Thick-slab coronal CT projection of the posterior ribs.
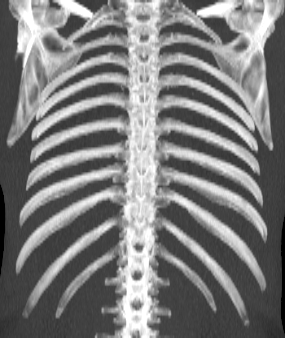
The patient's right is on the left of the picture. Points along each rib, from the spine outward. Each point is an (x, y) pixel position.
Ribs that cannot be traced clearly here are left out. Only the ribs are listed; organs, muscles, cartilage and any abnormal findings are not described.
Right 1st rib: (114, 13) (93, 18)
Right 2nd rib: (114, 22) (72, 38)
Right 3rd rib: (114, 39) (93, 44)
Right 4th rib: (114, 58) (93, 62) (73, 73)
Right 5th rib: (114, 78) (93, 81) (73, 89)
Right 6th rib: (114, 98) (93, 102) (72, 110)
Right 7th rib: (113, 123) (92, 127) (71, 133)
Right 8th rib: (112, 149) (91, 153) (70, 159)
Right 9th rib: (112, 171) (91, 177) (70, 185)
Right 10th rib: (111, 194) (90, 202) (69, 215)
Right 11th rib: (110, 223) (88, 238) (67, 255)
Right 12th rib: (108, 256) (87, 272) (66, 296)
Left 1st rib: (173, 10) (193, 16)
Left 2nd rib: (172, 20) (193, 26) (214, 36)
Left 3rd rib: (172, 39) (193, 40)
Left 4th rib: (172, 58) (193, 62) (214, 72)
Left 5th rib: (173, 80) (193, 83) (214, 93)
Left 6th rib: (172, 101) (193, 105) (213, 114)
Left 7th rib: (171, 124) (192, 131) (213, 139)
Left 8th rib: (171, 150) (191, 155) (212, 164)
Left 9th rib: (170, 173) (191, 182) (212, 192)
Left 10th rib: (169, 196) (190, 207) (210, 222)
Left 11th rib: (168, 225) (188, 241) (208, 260)
Left 12th rib: (167, 255) (187, 271) (207, 293)